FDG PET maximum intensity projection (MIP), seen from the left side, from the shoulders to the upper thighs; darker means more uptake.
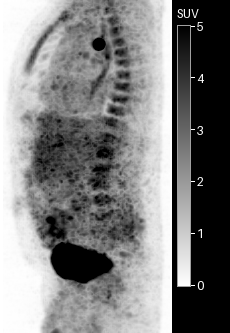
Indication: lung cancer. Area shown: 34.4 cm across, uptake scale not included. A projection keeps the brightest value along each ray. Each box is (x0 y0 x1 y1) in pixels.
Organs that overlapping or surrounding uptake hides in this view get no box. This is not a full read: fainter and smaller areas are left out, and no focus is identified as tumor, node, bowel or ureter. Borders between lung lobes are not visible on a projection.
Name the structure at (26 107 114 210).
Liver, projected value about SUV 3.5.
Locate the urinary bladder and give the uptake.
At (50 239 114 287); peak above SUV 5, the top of the scale.
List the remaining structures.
Kidney region: (80 130 121 194); peak above SUV 5, the top of the scale
Focal uptake at the level of the chest, at (91 37 105 50): peak above SUV 5, the top of the scale. There is a focus of increased uptake at the level of the abdomen (peak above SUV 5, the top of the scale), at (95 149 110 158). A focus of increased uptake lies at the level of the chest, at (102 44 110 60); peak above SUV 5, the top of the scale. A focus of increased uptake lies at the level of the chest, at (90 68 106 95); peak SUV 4.5 in this picture.
Further areas of uptake project over the abdomen or pelvis at (44 211 66 242) and (71 205 81 212); highest among them: peak above SUV 5, the top of the scale.